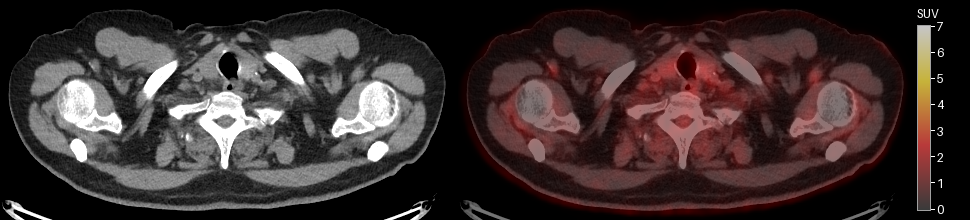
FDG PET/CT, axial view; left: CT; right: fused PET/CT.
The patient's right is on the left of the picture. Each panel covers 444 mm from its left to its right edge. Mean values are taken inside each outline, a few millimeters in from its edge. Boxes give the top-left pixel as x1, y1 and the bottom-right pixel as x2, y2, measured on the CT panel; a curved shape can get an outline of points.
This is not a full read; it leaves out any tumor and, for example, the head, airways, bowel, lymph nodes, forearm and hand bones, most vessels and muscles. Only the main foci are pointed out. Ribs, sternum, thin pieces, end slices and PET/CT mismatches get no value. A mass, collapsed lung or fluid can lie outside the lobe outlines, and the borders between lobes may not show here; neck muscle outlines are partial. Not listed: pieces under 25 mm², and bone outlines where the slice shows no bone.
The slice passes through the thoracic inlet.
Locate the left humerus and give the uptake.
At x1=358 y1=81 x2=400 y2=126; mean SUV 0.4.
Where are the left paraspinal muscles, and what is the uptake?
At x1=232 y1=132 x2=261 y2=165; mean SUV 1.2.
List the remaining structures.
Left scapula: x1=332 y1=113 x2=375 y2=135 and x1=368 y1=141 x2=388 y2=160; mean SUV 0.8
Left rib: x1=255 y1=109 x2=281 y2=123
Right humerus: x1=57 y1=80 x2=95 y2=124; mean SUV 0.4
Right lobe of the thyroid: x1=201 y1=45 x2=226 y2=79; mean SUV 1.6
Right clavicle: x1=144 y1=63 x2=175 y2=99; mean SUV 0.5
Right rib: x1=170 y1=102 x2=207 y2=118
Left clavicle: outline 272,53 280,55 292,64 303,81 302,87 267,58; mean SUV 0.6
Left lobe of the thyroid: x1=227 y1=47 x2=255 y2=79; mean SUV 1.8
Right scapula: x1=76 y1=109 x2=121 y2=132 and x1=70 y1=139 x2=86 y2=160; mean SUV 0.8
Right paraspinal muscles: x1=187 y1=132 x2=217 y2=164; mean SUV 1.1
Vertebrae (parts of two levels): x1=212 y1=92 x2=242 y2=105 and outline 211,105 228,110 240,108 246,116 264,124 261,129 242,129 234,136 225,168 220,164 221,149 217,140 195,121; mean SUV 1.1